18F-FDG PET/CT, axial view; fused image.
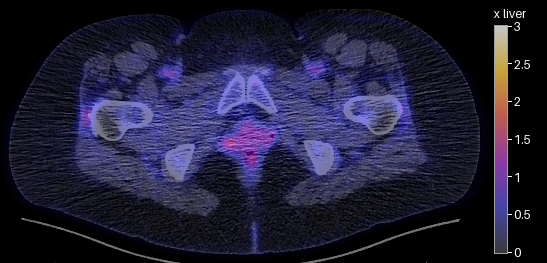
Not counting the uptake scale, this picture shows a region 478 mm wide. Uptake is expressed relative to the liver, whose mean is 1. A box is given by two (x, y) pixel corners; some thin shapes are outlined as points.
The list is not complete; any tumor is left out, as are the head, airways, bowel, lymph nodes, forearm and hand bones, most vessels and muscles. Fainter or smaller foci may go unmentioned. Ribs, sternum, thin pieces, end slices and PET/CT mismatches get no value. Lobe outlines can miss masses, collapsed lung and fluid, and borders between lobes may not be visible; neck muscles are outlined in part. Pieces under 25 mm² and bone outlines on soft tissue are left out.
Pelvic level.
| Structure | Location | Uptake |
|---|---|---|
| left gluteus maximus | outline (402, 131) (410, 131) (415, 137) (419, 152) (415, 164) (371, 181) (333, 201) (294, 205) (289, 199) (291, 192) (300, 185) (335, 176) | mean uptake 0.2 times the liver's |
| right gluteus maximus | outline (86, 139) (147, 166) (166, 182) (207, 192) (215, 199) (215, 205) (204, 213) (186, 211) (92, 175) (79, 161) (79, 145) | mean uptake 0.2 times the liver's |
| left iliopsoas | (334, 75)-(353, 94) | mean uptake 0.3 times the liver's |
| right iliopsoas | (137, 77)-(156, 99) | mean uptake 0.3 times the liver's |
| left pubic bone | (246, 68)-(276, 114) | mean uptake 0.6 times the liver's |
| left ischium | (303, 140)-(333, 175) | mean uptake 0.4 times the liver's |
| right pubic bone | (217, 69)-(244, 114) | mean uptake 0.6 times the liver's |
| right ischium | (165, 143)-(195, 181) | mean uptake 0.4 times the liver's |
| left femur | (343, 94)-(401, 134) | mean uptake 0.3 times the liver's |
| right femur | (89, 99)-(153, 140) | mean uptake 0.3 times the liver's |